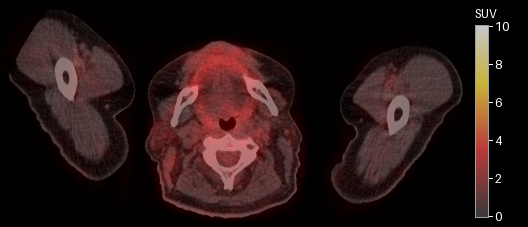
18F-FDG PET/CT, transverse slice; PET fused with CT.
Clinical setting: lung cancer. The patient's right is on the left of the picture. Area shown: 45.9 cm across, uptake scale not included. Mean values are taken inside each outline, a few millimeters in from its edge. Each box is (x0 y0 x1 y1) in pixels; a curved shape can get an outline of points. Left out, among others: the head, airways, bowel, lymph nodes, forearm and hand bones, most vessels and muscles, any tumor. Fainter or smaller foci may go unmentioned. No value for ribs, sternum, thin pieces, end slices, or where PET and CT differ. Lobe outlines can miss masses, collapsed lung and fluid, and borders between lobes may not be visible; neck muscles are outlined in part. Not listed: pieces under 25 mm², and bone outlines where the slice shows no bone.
Level of the upper cervical spine.
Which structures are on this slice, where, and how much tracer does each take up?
Left humerus (387 94 409 133): mean SUV 0.7. The right humerus is at (55 55 76 99), mean SUV 0.8. The cervical vertebra is at (203 134 257 189), mean SUV 2.1.